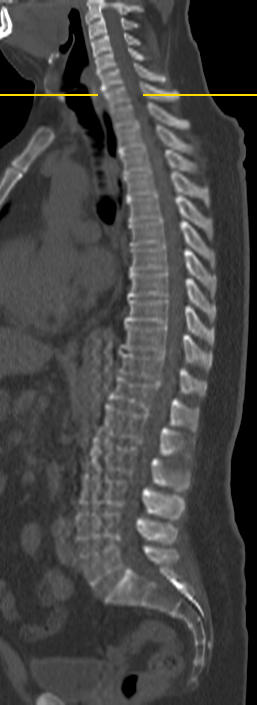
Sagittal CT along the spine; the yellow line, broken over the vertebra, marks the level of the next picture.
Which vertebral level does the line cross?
Level: C7.
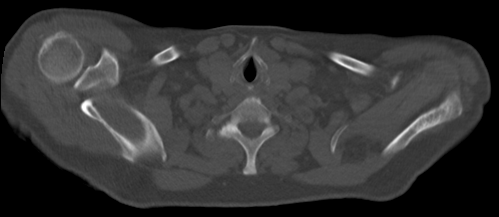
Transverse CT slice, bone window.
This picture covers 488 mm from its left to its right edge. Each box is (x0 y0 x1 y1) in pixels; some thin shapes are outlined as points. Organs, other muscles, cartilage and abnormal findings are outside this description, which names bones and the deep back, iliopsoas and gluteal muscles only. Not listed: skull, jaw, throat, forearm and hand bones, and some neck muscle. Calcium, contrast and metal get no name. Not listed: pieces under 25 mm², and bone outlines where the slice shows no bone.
| Structure | Location |
|---|---|
| C7 vertebra | outline 252,97 259,98 271,112 270,123 243,120 236,124 240,133 251,140 269,126 277,126 277,131 257,149 254,155 256,173 246,174 243,169 248,154 234,137 224,136 220,131 231,120 231,112 238,104 and (212 115 227 123) |
| part of T1 | (206 129 213 136) |
| left clavicle | (327 52 372 74) |
| right clavicle | (153 46 182 64) |
| right humerus | (38 30 85 84) |
| left scapula | outline 444,64 449,65 457,76 459,113 421,131 403,148 382,157 382,151 395,137 420,115 443,101 445,86 450,81 449,73 440,68 and (389 73 401 90) and (332 132 340 152) |
| right scapula | outline 102,47 117,59 118,80 106,91 107,99 101,100 97,107 110,122 117,120 111,115 112,110 130,111 120,103 148,119 161,140 164,159 158,153 136,161 126,158 107,130 82,111 80,106 87,95 82,91 72,92 71,88 86,67 98,62 |
| left deep back muscles (part) | (260 138 297 167) |
| right deep back muscles (part) | (204 140 242 168) |